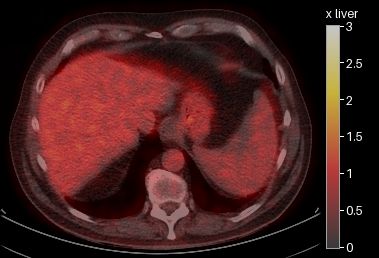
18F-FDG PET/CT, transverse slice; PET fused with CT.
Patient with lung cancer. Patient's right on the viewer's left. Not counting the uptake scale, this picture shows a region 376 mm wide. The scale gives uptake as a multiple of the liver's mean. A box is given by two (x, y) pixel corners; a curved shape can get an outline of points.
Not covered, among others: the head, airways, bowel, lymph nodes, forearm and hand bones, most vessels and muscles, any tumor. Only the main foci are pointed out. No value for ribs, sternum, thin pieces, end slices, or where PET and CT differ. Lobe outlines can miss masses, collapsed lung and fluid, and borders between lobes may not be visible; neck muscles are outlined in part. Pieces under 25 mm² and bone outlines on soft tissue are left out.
Level of the lung bases and upper abdomen.
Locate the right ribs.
At (36, 76)-(43, 92) and (32, 117)-(38, 130) and (37, 155)-(45, 170) and (69, 208)-(92, 221).
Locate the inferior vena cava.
At (137, 118)-(153, 133).
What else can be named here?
Sternum: (150, 32)-(160, 37)
Vertebrae (parts of two levels): (148, 170)-(186, 214) and outline (186, 211) (185, 215) (179, 217) (174, 222) (172, 226) (174, 237) (172, 239) (168, 238) (169, 228) (166, 222) (153, 215) (170, 216)
Left deep back muscles: (176, 217)-(220, 236); mean uptake 0.3 times the liver's
Stomach: (172, 90)-(211, 143); mean uptake 0.9 times the liver's
Aorta: (162, 149)-(184, 171); mean uptake 0.8 times the liver's
Liver: (39, 54)-(179, 193); mean uptake on this slice 1.0 times the whole liver's mean
Left upper lobe: (263, 60)-(273, 78)
Left ribs: (276, 64)-(283, 84) and (284, 111)-(289, 125) and (277, 149)-(285, 168) and (230, 203)-(261, 221)
Left lower lobe: outline (185, 153) (207, 187) (219, 197) (232, 200) (253, 197) (231, 211) (205, 210) (196, 202) (192, 193) (192, 177); mean uptake 0.3 times the liver's
Right lower lobe: outline (154, 135) (158, 136) (161, 148) (144, 168) (144, 197) (138, 210) (120, 217) (99, 217) (72, 205) (70, 200) (77, 203) (99, 203) (116, 197) (125, 187) (140, 149); mean uptake 0.2 times the liver's
Spleen: (192, 89)-(277, 193); mean uptake 0.7 times the liver's
Right deep back muscles: (120, 220)-(165, 236); mean uptake 0.3 times the liver's